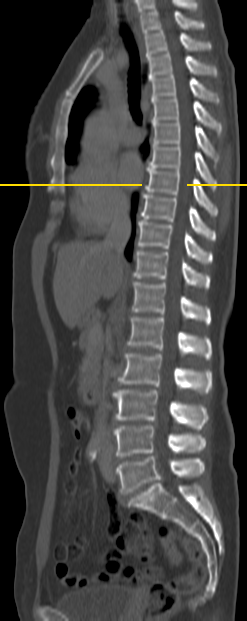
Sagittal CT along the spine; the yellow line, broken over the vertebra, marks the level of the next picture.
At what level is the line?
The line runs through the body of T8.
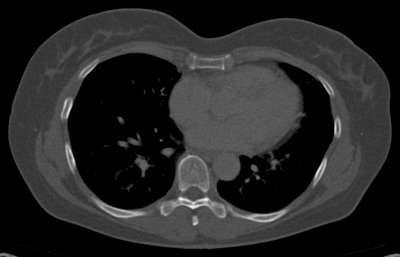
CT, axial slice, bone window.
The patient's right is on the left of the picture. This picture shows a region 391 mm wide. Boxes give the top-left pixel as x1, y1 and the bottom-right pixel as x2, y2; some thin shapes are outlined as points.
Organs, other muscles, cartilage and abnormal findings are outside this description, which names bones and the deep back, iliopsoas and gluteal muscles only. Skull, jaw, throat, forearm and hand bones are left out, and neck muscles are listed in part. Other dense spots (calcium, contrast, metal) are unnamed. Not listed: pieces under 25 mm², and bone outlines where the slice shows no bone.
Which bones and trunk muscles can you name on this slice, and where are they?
| Structure | Location |
|---|---|
| part of T7 | x1=192 y1=215 x2=197 y2=224 |
| T8 | x1=178 y1=155 x2=208 y2=193 and x1=161 y1=195 x2=225 y2=217 |
| sternum | x1=191 y1=55 x2=225 y2=69 |
| left paraspinal muscles | x1=200 y1=211 x2=242 y2=234 |
| right paraspinal muscles | x1=147 y1=208 x2=191 y2=236 |
| right ribs | x1=78 y1=60 x2=97 y2=77 and x1=61 y1=98 x2=71 y2=120 and x1=66 y1=143 x2=74 y2=174 and outline 95,200 124,211 151,212 138,214 137,216 115,216 101,208 and x1=157 y1=202 x2=164 y2=209 |
| left ribs | x1=318 y1=77 x2=334 y2=96 and x1=334 y1=117 x2=340 y2=137 and x1=312 y1=158 x2=325 y2=187 and outline 223,205 230,207 238,214 273,214 286,210 271,221 261,222 234,216 |